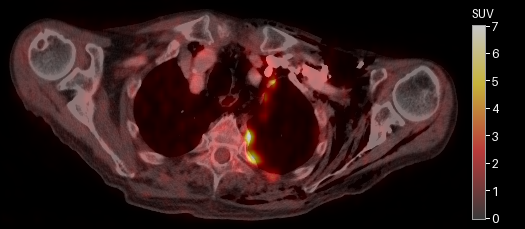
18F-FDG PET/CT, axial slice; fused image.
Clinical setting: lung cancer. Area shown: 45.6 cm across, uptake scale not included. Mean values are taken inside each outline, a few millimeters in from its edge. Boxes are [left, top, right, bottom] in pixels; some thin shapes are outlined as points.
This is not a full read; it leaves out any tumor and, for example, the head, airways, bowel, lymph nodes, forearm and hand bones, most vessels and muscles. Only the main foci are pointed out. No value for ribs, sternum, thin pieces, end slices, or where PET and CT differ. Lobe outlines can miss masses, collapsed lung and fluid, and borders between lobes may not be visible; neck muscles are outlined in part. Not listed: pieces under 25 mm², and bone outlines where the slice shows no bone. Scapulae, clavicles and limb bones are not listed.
Chest.
On this slice:
Upper lobe of the left lung: [245, 80, 316, 173]; mean SUV 0.6 outside the focus
Upper lobe of the right lung: [134, 60, 223, 155]; mean SUV 0.7
Left paraspinal muscles: [222, 173, 253, 192]; mean SUV 0.7
Right paraspinal muscles: [176, 167, 212, 192]; mean SUV 0.7
Vertebrae (parts of two levels): [208, 116, 240, 141] and outline 213,140 217,144 235,145 236,156 252,170 252,175 231,170 220,177 214,189 214,174 210,168 187,161 207,153; mean SUV 1.7
Right ribs: [156, 40, 178, 64] and [128, 80, 139, 96] and [128, 120, 138, 136] and [198, 135, 208, 148] and [140, 153, 163, 163]
Left ribs: [288, 68, 306, 92] and [314, 110, 326, 124] and [317, 142, 326, 155] and [240, 143, 249, 159] and [294, 167, 312, 180]
There is a focus of increased uptake in the chest, left of the midline, next to the upper lobe of the left lung and a left rib (peak above the display maximum of SUV 7), at [242, 128, 261, 164]. A focus of increased uptake lies at the edge of the upper lobe of the left lung, at [264, 93, 267, 101]; SUV up to 3.6 here.